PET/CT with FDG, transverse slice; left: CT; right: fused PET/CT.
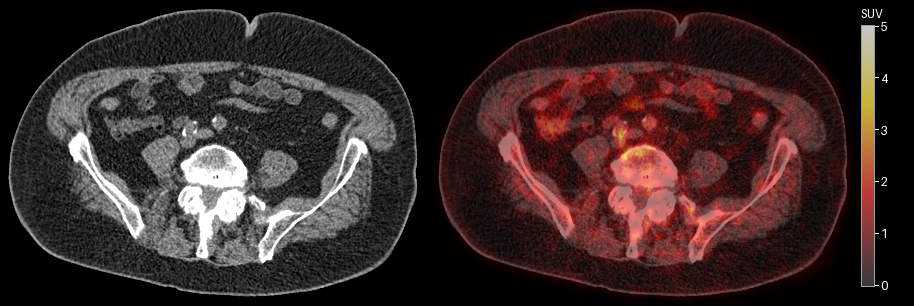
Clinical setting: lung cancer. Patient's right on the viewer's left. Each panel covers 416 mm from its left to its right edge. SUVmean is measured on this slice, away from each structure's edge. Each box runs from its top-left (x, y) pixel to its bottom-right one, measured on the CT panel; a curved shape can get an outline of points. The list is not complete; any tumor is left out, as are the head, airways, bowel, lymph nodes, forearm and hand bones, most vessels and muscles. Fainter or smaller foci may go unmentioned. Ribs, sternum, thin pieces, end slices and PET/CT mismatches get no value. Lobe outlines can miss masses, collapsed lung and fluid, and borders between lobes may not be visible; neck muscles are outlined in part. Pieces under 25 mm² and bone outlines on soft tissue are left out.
Pelvic level.
| Structure | Location | Uptake |
|---|---|---|
| left common iliac artery | (212, 116) to (225, 130) | - |
| right iliac artery | (181, 121) to (196, 135) | - |
| left common iliac vein | (197, 128) to (213, 138) | - |
| right common iliac vein | (181, 134) to (196, 147) | - |
| left deep back muscles | (214, 230) to (254, 264) | SUVmean 1.0 |
| right deep back muscles | (148, 207) to (197, 257) | SUVmean 0.9 |
| left gluteus medius | outline (362, 164) (370, 171) (370, 187) (365, 206) (356, 220) (330, 237) (281, 246) (286, 234) (322, 210) (345, 189) | SUVmean 0.8 |
| right gluteus medius | outline (72, 165) (82, 168) (113, 202) (120, 214) (119, 224) (81, 198) (72, 181) | SUVmean 0.8 |
| left psoas | (260, 151) to (294, 184) | SUVmean 0.8 |
| left iliacus | outline (338, 144) (342, 145) (341, 164) (330, 189) (310, 206) (286, 207) (288, 197) (310, 196) (318, 189) | SUVmean 0.8 |
| right psoas | (146, 137) to (177, 180) | SUVmean 0.8 |
| right iliacus | (108, 174) to (128, 192) | - |
| left ilium | outline (351, 137) (364, 142) (367, 150) (359, 157) (348, 180) (322, 206) (298, 220) (276, 242) (270, 260) (261, 261) (258, 244) (265, 237) (272, 216) (283, 210) (300, 213) (317, 204) (334, 186) | SUVmean 1.4 |
| right ilium | outline (80, 130) (87, 136) (94, 166) (103, 178) (139, 208) (143, 224) (139, 237) (132, 235) (117, 205) (69, 152) (69, 141) | SUVmean 1.3 |
| vertebrae (parts of two levels) | (181, 145) to (247, 186) and (178, 187) to (200, 204) and outline (229, 190) (239, 191) (245, 197) (256, 197) (264, 204) (264, 209) (246, 200) (242, 210) (237, 212) (225, 200) (222, 209) (213, 214) (210, 232) (205, 236) (207, 257) (198, 257) (200, 214) (214, 210) (223, 193) and (185, 197) to (204, 212) and (218, 204) to (233, 220) | SUVmean 1.7 |